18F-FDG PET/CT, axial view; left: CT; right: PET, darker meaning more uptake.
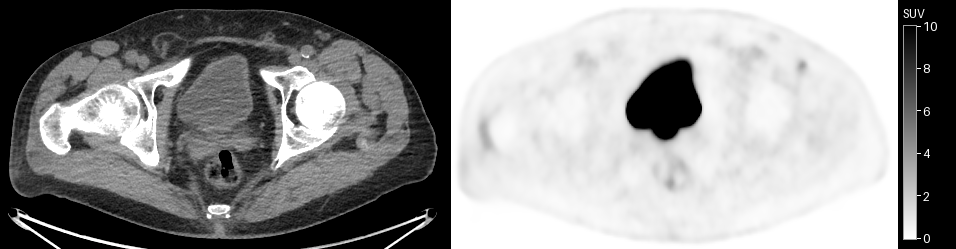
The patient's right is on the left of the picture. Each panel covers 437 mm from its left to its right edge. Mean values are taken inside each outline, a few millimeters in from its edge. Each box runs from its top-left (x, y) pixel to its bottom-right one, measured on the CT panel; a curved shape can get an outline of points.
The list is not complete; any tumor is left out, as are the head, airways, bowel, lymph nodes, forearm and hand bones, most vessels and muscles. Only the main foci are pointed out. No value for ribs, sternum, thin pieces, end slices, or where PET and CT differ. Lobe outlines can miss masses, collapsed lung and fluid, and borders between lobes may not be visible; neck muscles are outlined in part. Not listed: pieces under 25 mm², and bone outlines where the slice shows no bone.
Pelvis.
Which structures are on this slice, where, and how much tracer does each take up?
Outlined structures:
Urinary bladder: (177, 55) to (252, 130); peak over SUV 10, where the scale ends
Left external iliac or femoral artery: (301, 46) to (314, 58)
Right femoral artery: (126, 50) to (136, 63)
Left external iliac or femoral vein: (288, 52) to (301, 65)
Right external iliac or femoral vein: (136, 55) to (148, 68)
Left gluteus maximus: outline (398, 140) (401, 142) (399, 150) (358, 180) (270, 217) (251, 219) (245, 214) (247, 205) (289, 170) (328, 156); SUVmean about 0.7
Right gluteus maximus: (34, 153) to (192, 217); SUVmean about 0.7
Left gluteus medius: (383, 93) to (398, 123) and (372, 133) to (388, 144)
Left gluteus minimus: (354, 77) to (376, 129); SUVmean about 0.8
Left iliopsoas: (309, 46) to (352, 75); SUVmean about 0.8
Right iliopsoas: (95, 57) to (125, 77); SUVmean about 0.6
Left hip bone around the acetabulum: outline (298, 66) (305, 68) (314, 79) (298, 100) (299, 114) (312, 124) (336, 128) (319, 145) (287, 158) (275, 168) (283, 137) (282, 98) (261, 72) (283, 72); SUVmean about 1.0
Right acetabulum, superior pubic ramus and ischium: outline (183, 61) (187, 61) (187, 66) (180, 79) (158, 92) (153, 99) (158, 160) (152, 166) (120, 142) (122, 134) (148, 117) (143, 97) (128, 86) (128, 81) (162, 72); SUVmean about 0.9
Coccyx or lowest sacrum: (208, 205) to (229, 216)
Left femur: (296, 81) to (345, 129); SUVmean about 0.3
Right femur: (40, 84) to (140, 153); SUVmean about 0.5